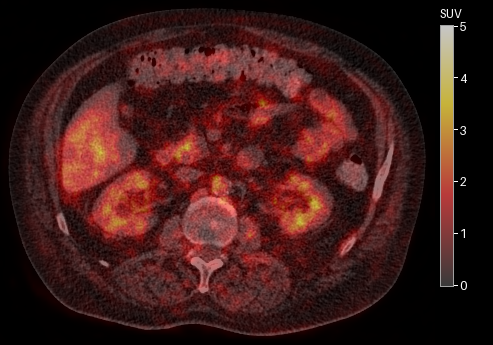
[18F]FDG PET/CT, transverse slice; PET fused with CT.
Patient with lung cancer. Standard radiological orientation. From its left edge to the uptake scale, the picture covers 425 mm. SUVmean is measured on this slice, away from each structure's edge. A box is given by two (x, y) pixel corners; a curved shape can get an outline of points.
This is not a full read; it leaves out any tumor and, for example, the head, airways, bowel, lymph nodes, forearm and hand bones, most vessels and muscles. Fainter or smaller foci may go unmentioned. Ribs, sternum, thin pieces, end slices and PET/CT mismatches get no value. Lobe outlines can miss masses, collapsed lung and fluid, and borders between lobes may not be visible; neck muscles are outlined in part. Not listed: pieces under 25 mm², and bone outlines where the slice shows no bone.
Abdomen.
Structures:
Gallbladder: (123, 106)-(132, 116)
Left kidney: (280, 175)-(333, 233); SUVmean about 2.0
Right kidney: (92, 170)-(157, 234); SUVmean about 2.1
Liver: (63, 83)-(137, 191); SUVmean about 1.8
Pancreas: (173, 134)-(208, 163); SUVmean about 1.9
Aorta: (212, 177)-(231, 196); SUVmean about 2.1
Inferior vena cava: (177, 167)-(200, 180); SUVmean about 0.9
Left deep back muscles: (213, 264)-(285, 311); SUVmean about 0.7
Right deep back muscles: (120, 263)-(194, 302); SUVmean about 0.6
Left psoas: (240, 217)-(259, 251); SUVmean about 1.3
Right psoas: (160, 217)-(179, 248); SUVmean about 0.8
Vertebrae (parts of two levels): outline (206, 197) (220, 198) (221, 200) (226, 201) (236, 212) (236, 216) (234, 217) (236, 219) (232, 216) (228, 209) (223, 208) (220, 205) (213, 205) (212, 203) (203, 203) (202, 205) (198, 205) (197, 208) (190, 209) (189, 211) (187, 209) (189, 208) (190, 204) (196, 203) (201, 198) and (204, 220)-(222, 226) and (190, 258)-(222, 291); SUVmean about 0.9
Right rib: (56, 214)-(68, 233)
Left ribs: (374, 163)-(389, 197) and (341, 237)-(354, 253)